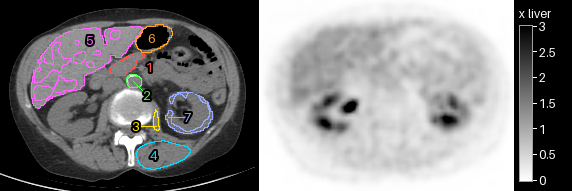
FDG PET/CT, axial slice; CT on the left, PET in inverted gray scale on the right.
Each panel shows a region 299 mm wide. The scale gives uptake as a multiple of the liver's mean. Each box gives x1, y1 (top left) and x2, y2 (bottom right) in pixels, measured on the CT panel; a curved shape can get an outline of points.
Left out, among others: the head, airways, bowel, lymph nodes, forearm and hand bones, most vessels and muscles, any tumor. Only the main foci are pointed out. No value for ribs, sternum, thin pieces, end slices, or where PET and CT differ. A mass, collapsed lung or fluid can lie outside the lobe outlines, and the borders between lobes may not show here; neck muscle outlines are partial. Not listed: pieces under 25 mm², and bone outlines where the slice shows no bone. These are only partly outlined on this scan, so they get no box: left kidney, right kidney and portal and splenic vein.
Abdomen.
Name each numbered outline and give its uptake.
1: pancreas, mean uptake 1.0 times the liver's
2: aorta
3: left psoas
4: left deep back muscles, mean uptake 0.5 times the liver's
5: liver, mean uptake on this slice 1.0 times the whole liver's mean
6: stomach, mean uptake 0.4 times the liver's
7: left kidney (part)
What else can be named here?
Inferior vena cava: x1=103 y1=77 x2=122 y2=90
Right deep back muscles: x1=71 y1=142 x2=125 y2=169; mean uptake 0.6 times the liver's
Right psoas: x1=98 y1=105 x2=106 y2=131
Vertebra: x1=119 y1=137 x2=141 y2=165
On PET there is increased uptake at x1=180 y1=114 x2=198 y2=125 and x1=191 y1=98 x2=197 y2=107, in or next to the left kidney (highest among them: peak above 3 times the liver's mean, the top of the scale). Increased uptake in or close to the right kidney lies at x1=58 y1=117 x2=73 y2=129, x1=64 y1=96 x2=76 y2=106 and x1=83 y1=100 x2=98 y2=112; brightest of these: peak above 3 times the liver's mean, the top of the scale.